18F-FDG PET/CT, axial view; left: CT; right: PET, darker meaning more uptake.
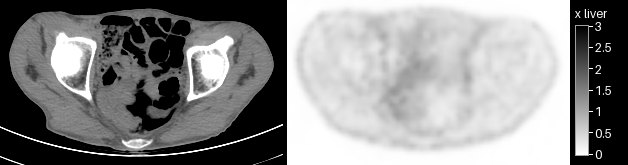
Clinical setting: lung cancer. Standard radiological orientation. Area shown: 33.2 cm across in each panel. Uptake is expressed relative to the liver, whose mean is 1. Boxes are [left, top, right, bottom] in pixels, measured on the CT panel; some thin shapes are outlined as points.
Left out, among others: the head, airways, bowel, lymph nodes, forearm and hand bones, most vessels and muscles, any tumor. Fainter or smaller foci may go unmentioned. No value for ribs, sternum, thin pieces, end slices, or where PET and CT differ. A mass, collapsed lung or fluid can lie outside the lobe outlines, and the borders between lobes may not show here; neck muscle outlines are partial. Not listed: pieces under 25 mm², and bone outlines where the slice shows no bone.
Pelvis.
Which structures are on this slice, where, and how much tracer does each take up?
Outlined structures:
- Left external iliac or femoral artery: [194, 30, 200, 35]
- Right external iliac or femoral artery: [83, 22, 92, 28]
- Left external iliac or femoral vein: [186, 35, 193, 44]
- Right external iliac or femoral vein: [90, 29, 97, 37]
- Left gluteus maximus: outline 251,93 249,101 221,129 175,140 164,137 177,123 213,106; mean uptake 0.3 times the liver's
- Right gluteus maximus: [28, 88, 110, 138]; mean uptake 0.4 times the liver's
- Left gluteus medius: outline 255,42 264,48 267,55 265,78 250,93 236,97 226,96 252,71 252,45; mean uptake 0.3 times the liver's
- Right gluteus medius: [10, 34, 37, 86]; mean uptake 0.4 times the liver's
- Left gluteus minimus: outline 242,40 248,42 247,63 232,86 217,92 234,62; mean uptake 0.3 times the liver's
- Right gluteus minimus: [31, 33, 56, 82]; mean uptake 0.4 times the liver's
- Left iliopsoas: [194, 23, 238, 44]; mean uptake 0.3 times the liver's
- Right iliopsoas: [42, 14, 87, 36]; mean uptake 0.4 times the liver's
- Left ilium and acetabulum: [187, 36, 232, 100]; mean uptake 0.4 times the liver's
- Right ilium and acetabulum: [51, 33, 95, 99]; mean uptake 0.4 times the liver's
- Coccyx or lowest sacrum: [123, 140, 150, 148]